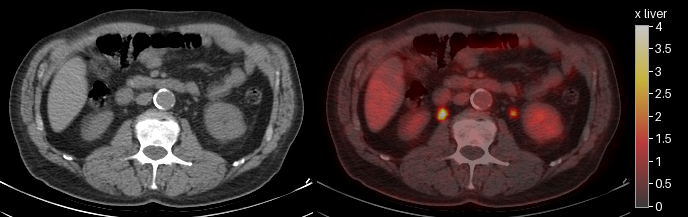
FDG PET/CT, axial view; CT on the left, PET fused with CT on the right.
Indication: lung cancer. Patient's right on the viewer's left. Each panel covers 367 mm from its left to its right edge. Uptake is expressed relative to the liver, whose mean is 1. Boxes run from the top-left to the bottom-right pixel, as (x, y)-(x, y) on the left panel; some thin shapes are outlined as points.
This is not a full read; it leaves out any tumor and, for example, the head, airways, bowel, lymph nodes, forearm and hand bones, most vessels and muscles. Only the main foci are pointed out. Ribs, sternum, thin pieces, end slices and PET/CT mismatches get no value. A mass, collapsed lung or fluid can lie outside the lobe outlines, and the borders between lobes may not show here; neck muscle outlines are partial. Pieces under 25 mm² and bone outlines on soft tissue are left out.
Abdomen.
[{"structure": "left kidney", "location": "(204, 102)-(246, 140)", "uptake": "about 1.0 x liver"}, {"structure": "right kidney", "location": "(81, 111)-(112, 140)", "uptake": "about 0.9 x liver"}, {"structure": "liver", "location": "(47, 57)-(87, 131)", "uptake": "mean uptake on this slice 1.0 times the whole liver's mean"}, {"structure": "pancreas", "location": "(127, 75)-(149, 87)"}, {"structure": "aorta", "location": "(154, 89)-(174, 108)", "uptake": "about 0.7 x liver"}, {"structure": "IVC", "location": "(136, 92)-(151, 104)"}, {"structure": "left paraspinal muscles", "location": "(159, 161)-(220, 195)", "uptake": "about 0.2 x liver"}, {"structure": "right paraspinal muscles", "location": "(86, 161)-(150, 194)", "uptake": "about 0.3 x liver"}, {"structure": "left psoas muscle", "location": "(178, 122)-(198, 155)", "uptake": "about 0.2 x liver"}, {"structure": "right psoas muscle", "location": "(112, 122)-(132, 151)", "uptake": "about 0.4 x liver"}, {"structure": "vertebra", "location": "outline (150, 120) (176, 124) (176, 138) (170, 152) (189, 165) (162, 162) (156, 166) (153, 179) (153, 165) (133, 157) (141, 148) (137, 128) (144, 121)", "uptake": "about 0.5 x liver"}]
There is increased uptake at (121, 109)-(130, 119) (peak above the display maximum of 4 x liver).